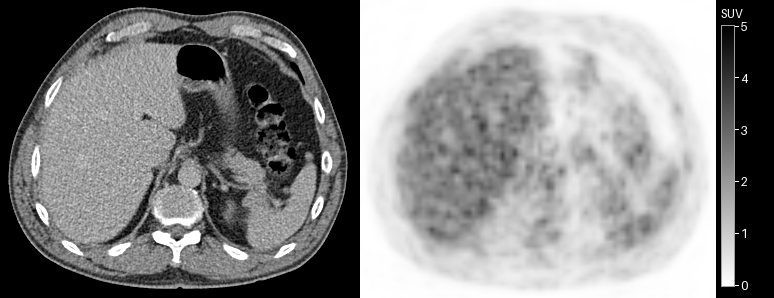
PET/CT with FDG, axial view; CT on the left, PET in inverted gray scale on the right.
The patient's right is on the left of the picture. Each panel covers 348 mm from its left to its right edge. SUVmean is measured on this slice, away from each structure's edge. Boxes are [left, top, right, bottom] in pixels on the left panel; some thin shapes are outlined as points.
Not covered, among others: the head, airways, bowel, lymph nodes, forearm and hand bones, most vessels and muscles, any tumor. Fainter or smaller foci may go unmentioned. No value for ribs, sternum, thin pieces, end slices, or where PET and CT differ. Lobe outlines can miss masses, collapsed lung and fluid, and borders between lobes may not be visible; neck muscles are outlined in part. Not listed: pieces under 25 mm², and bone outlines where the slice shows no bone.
Abdomen.
Outlined structures:
- Liver: [42, 43, 185, 242]; SUVmean 2.3
- Pancreas: [225, 152, 265, 205]; SUVmean 1.4, below the liver
- Spleen: [246, 163, 315, 250]; SUVmean 1.9, below the liver
- Stomach: [176, 43, 241, 142]; SUVmean 0.8, well below the liver
- Aorta: [177, 165, 201, 187]; SUVmean 2.0, similar to the liver
- Inferior vena cava: [148, 151, 165, 167]
- Portal and splenic vein: [236, 175, 247, 182]
- Left deep back muscles: [182, 245, 244, 275]; SUVmean 0.7
- Right deep back muscles: [114, 242, 170, 270]; SUVmean 0.8
- Vertebrae (parts of two levels): [156, 208, 199, 225] and [154, 231, 168, 236] and outline 196,234 199,234 199,241 183,245 179,249 178,261 174,259 174,252 170,245 154,239 154,236 168,237 178,242
- Right ribs: [45, 79, 61, 107] and [32, 148, 38, 178] and [37, 205, 48, 225] and [63, 242, 82, 255] and [109, 243, 130, 255]
- Left ribs: [314, 99, 324, 122] and [322, 152, 330, 171] and [311, 199, 322, 218] and [276, 245, 293, 256] and [223, 245, 245, 258]